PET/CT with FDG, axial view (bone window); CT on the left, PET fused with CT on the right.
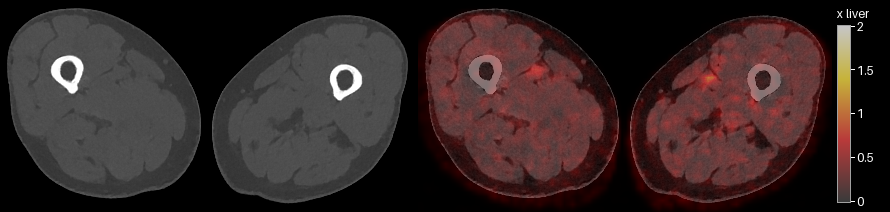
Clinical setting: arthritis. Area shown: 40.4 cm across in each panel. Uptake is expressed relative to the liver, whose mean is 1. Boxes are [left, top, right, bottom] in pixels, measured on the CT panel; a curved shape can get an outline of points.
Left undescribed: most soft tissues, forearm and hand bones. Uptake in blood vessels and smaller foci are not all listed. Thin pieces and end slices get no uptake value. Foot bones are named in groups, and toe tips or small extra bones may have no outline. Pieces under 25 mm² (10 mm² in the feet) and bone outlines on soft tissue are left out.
Thigh level.
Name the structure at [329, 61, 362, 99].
Left femur, mean uptake 0.2 times the liver's.
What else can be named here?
Right femur: [50, 54, 84, 93]; mean uptake 0.2 times the liver's